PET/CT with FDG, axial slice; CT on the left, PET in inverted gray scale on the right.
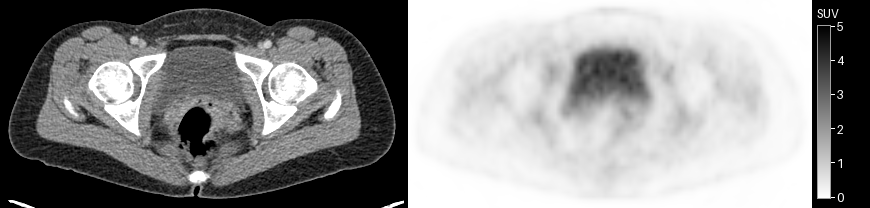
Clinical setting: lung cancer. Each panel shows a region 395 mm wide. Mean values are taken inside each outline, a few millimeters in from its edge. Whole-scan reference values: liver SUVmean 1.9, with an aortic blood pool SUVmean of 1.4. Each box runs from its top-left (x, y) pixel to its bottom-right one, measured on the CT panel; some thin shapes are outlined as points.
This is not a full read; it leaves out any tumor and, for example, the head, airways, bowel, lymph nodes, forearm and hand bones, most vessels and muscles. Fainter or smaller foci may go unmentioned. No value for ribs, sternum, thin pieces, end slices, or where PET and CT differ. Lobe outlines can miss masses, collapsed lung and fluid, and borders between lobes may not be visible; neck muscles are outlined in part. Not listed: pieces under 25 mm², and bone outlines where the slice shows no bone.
The slice passes through the pelvis.
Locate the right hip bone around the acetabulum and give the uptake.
Outline (163, 52) (164, 61) (148, 77) (137, 109) (137, 135) (121, 125) (105, 106) (127, 102) (135, 95) (140, 76) (129, 64) (131, 60); SUVmean 1.2.
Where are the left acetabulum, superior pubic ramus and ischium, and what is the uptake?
Outline (234, 52) (271, 63) (270, 70) (262, 79) (262, 93) (268, 100) (294, 106) (293, 113) (271, 132) (263, 133) (265, 112) (257, 88) (251, 77) (238, 67); SUVmean 1.2.
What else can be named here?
Left iliopsoas: (274, 37) to (305, 59); SUVmean 0.6
Right femoral artery: (131, 36) to (137, 44)
Right gluteus minimus: (68, 91) to (77, 104)
Right gluteus medius: (51, 76) to (68, 113); SUVmean 0.8
Left femoral artery: (263, 40) to (271, 47)
Right iliopsoas: (98, 34) to (130, 55); SUVmean 0.6
Urinary bladder: (166, 47) to (236, 95); peak SUV 4.2 in this picture
Right femur: (87, 61) to (133, 103) and (64, 97) to (77, 115); SUVmean 0.5
Left gluteus maximus: outline (348, 112) (354, 112) (358, 119) (358, 130) (351, 138) (314, 148) (241, 179) (228, 182) (218, 179) (218, 171) (226, 160) (250, 153) (271, 140) (339, 119); SUVmean 0.5
Coccyx or lowest sacrum: (191, 171) to (205, 182)
Right femoral vein: (138, 40) to (145, 47)
Right gluteus maximus: outline (48, 111) (54, 111) (77, 125) (107, 131) (170, 160) (176, 165) (181, 179) (166, 182) (97, 148) (49, 138) (41, 132) (41, 120); SUVmean 0.5
Left femur: (269, 63) to (318, 104) and (324, 90) to (341, 119); SUVmean 0.4
Left femoral vein: (258, 43) to (264, 50)